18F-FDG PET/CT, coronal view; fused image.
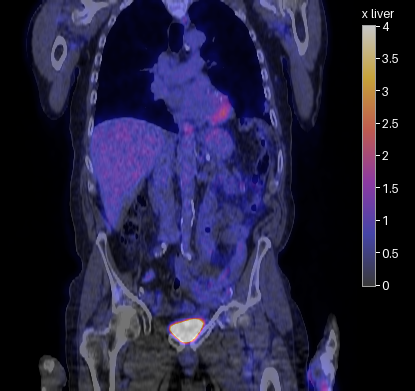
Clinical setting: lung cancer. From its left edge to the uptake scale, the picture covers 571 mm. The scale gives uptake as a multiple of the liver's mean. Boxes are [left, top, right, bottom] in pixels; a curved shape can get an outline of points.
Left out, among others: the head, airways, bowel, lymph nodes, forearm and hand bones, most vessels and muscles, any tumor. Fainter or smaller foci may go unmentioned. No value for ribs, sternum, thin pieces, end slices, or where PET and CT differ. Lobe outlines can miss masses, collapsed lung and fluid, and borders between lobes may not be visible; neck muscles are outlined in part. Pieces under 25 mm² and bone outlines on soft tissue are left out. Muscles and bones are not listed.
The plane lies in the middle of the trunk.
Structures:
Urinary bladder: [170, 313, 205, 334]; peak above 4 times the liver's mean, the top of the scale
Liver: [90, 119, 165, 230]; here 1.0 times the whole liver's mean
Right lower lobe: outline 100,100 106,100 110,106 137,109 138,113 153,113 154,109 160,109 164,103 166,112 172,116 173,124 176,125 177,130 162,127 156,121 148,121 147,118 137,118 136,115 112,115 111,118 102,118 101,121 97,121 94,124 97,103; mean uptake 0.4 times the liver's
Right middle lobe: [103, 84, 163, 112]; mean uptake 0.3 times the liver's
Left upper lobe: [189, 0, 269, 121]; mean uptake 0.2 times the liver's
Right upper lobe: [97, 0, 169, 99]; mean uptake 0.2 times the liver's
Pancreas: [213, 160, 240, 193]; mean uptake 0.8 times the liver's
Stomach: [201, 128, 232, 162]; mean uptake 0.9 times the liver's
Myocardium: [205, 94, 233, 124]
Left atrium: [169, 84, 210, 118]; mean uptake 0.8 times the liver's
Left ventricle: [205, 97, 224, 118]; mean uptake 1.1 times the liver's
Aorta: [177, 128, 196, 230] and [185, 31, 205, 46]; mean uptake 0.8 times the liver's
Left common iliac artery: [181, 228, 192, 255]; mean uptake 0.7 times the liver's
Left external iliac artery: [228, 288, 232, 293]
Right iliac artery: [154, 244, 167, 255]
Right external iliac artery: [139, 288, 144, 296]
Left common iliac vein: [170, 231, 177, 243]
Left external iliac or femoral vein: [223, 291, 229, 302]
Right common iliac vein: [159, 228, 170, 240]
Right external iliac vein: [143, 294, 148, 302]
Inferior vena cava: [154, 135, 177, 230] and [174, 113, 183, 121]; mean uptake 0.7 times the liver's
Portal and splenic vein: [205, 163, 212, 168]
Pulmonary artery: [165, 56, 202, 83]; mean uptake 0.8 times the liver's
On PET there is increased uptake at [169, 319, 204, 343], in or next to the urinary bladder (peak above 4 times the liver's mean, the top of the scale).